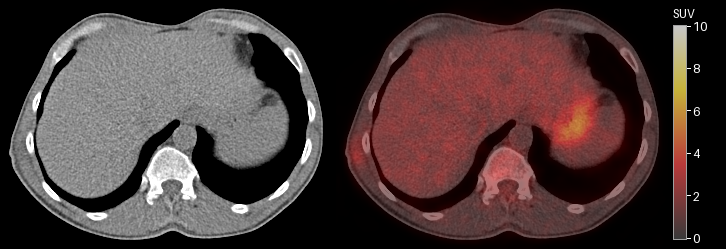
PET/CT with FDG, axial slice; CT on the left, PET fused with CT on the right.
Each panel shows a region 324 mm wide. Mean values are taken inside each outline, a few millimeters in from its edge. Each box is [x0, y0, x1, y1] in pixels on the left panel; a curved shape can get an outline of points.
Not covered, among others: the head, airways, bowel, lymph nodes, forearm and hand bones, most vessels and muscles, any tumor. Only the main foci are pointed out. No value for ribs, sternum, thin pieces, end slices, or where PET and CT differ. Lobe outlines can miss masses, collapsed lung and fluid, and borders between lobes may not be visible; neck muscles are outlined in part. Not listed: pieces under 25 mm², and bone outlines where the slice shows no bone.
Lower chest and upper abdomen.
Liver, [37, 31, 257, 197], mean SUV 1.9. The lower lobe of the left lung is at outline 274,79 298,81 300,84 307,108 303,150 277,189 250,203 228,200 202,181 194,164 197,127 212,139 210,155 228,167 249,170 272,161 287,146 291,132 290,110 281,90 270,83, mean SUV 0.4. Lower lobe of the right lung: outline 173,122 178,124 150,153 136,189 113,206 100,210 84,209 59,195 45,180 44,173 57,188 73,198 88,201 104,198 130,178 148,141 and [37, 51, 73, 115]. Upper lobe of the left lung, [250, 34, 298, 80], mean SUV 0.2. Spleen, [222, 105, 287, 164], mean SUV 1.7. Stomach with its contents, [204, 94, 257, 144], mean SUV 4.3. The aorta is at [171, 124, 196, 149], mean SUV 1.2. The IVC is at [148, 116, 155, 123]. The left paraspinal muscles are at [179, 198, 238, 229], mean SUV 0.8. Right paraspinal muscles, [110, 201, 166, 229], mean SUV 0.9. The vertebra is at [146, 147, 196, 203], mean SUV 2.3. Right ribs at [33, 93, 39, 109] and [27, 131, 32, 152] and [42, 182, 58, 200] and [87, 213, 106, 220]. Left ribs at [285, 50, 301, 70] and [308, 101, 313, 120] and [302, 139, 310, 161] and [270, 181, 287, 198] and [233, 205, 247, 212].